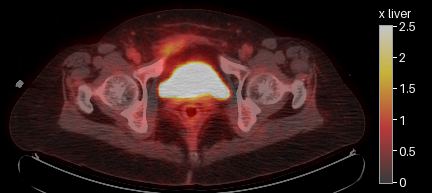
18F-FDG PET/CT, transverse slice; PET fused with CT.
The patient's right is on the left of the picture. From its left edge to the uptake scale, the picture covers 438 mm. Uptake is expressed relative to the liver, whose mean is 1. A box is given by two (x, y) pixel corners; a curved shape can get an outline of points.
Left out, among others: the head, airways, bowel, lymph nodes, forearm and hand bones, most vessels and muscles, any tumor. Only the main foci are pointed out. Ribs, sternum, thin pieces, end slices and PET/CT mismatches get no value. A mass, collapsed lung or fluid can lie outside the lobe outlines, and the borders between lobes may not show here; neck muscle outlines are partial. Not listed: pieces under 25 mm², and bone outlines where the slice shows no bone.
Pelvis.
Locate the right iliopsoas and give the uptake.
At (104, 52)-(126, 68); mean uptake 0.3 times the liver's.
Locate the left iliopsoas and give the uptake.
At (251, 49)-(275, 69); mean uptake 0.3 times the liver's.
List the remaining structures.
Right femoral artery: (126, 48)-(134, 56)
Right gluteus medius: (67, 77)-(77, 100)
Urinary bladder: (162, 59)-(223, 94); peak above 2.5 times the liver's mean, the top of the scale
Left femoral vein: (238, 49)-(246, 58)
Left femur: (247, 72)-(305, 107); mean uptake 0.3 times the liver's
Left femoral artery: (246, 46)-(252, 53)
Right gluteus maximus: outline (68, 109) (89, 121) (112, 127) (132, 138) (172, 148) (177, 152) (178, 158) (167, 161) (143, 155) (68, 129) (62, 123) (63, 114); mean uptake 0.3 times the liver's
Right femur: (77, 73)-(138, 111); mean uptake 0.3 times the liver's
Left gluteus maximus: outline (307, 105) (312, 105) (318, 114) (315, 125) (252, 151) (215, 161) (206, 159) (205, 153) (212, 146) (245, 137) (294, 115); mean uptake 0.2 times the liver's
Left acetabulum, superior pubic ramus and ischium: outline (221, 58) (249, 71) (243, 80) (241, 91) (245, 97) (248, 96) (255, 102) (260, 111) (246, 131) (238, 125) (237, 78) (223, 70); mean uptake 0.5 times the liver's
Right femoral vein: (132, 52)-(141, 62)
Right acetabulum, superior pubic ramus and ischium: outline (161, 59) (163, 63) (160, 73) (150, 78) (146, 85) (146, 130) (138, 132) (121, 114) (142, 95) (142, 86) (133, 76) (133, 72); mean uptake 0.6 times the liver's